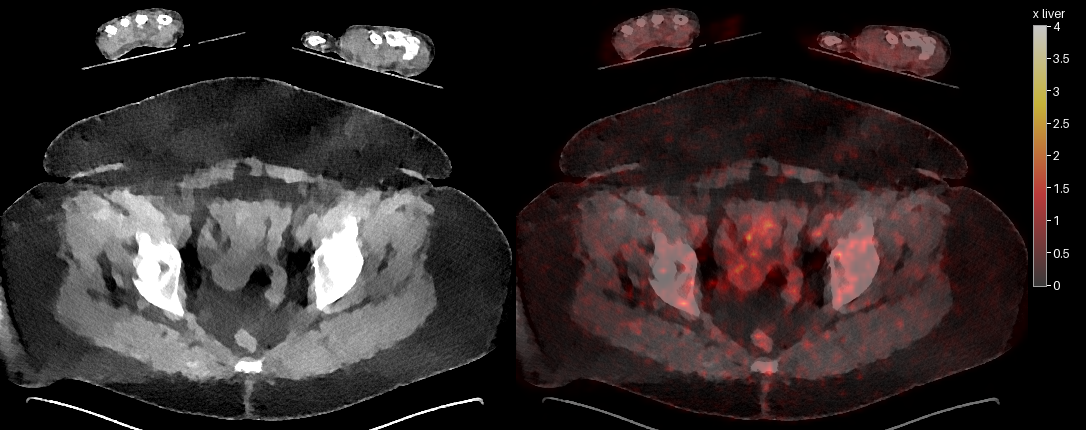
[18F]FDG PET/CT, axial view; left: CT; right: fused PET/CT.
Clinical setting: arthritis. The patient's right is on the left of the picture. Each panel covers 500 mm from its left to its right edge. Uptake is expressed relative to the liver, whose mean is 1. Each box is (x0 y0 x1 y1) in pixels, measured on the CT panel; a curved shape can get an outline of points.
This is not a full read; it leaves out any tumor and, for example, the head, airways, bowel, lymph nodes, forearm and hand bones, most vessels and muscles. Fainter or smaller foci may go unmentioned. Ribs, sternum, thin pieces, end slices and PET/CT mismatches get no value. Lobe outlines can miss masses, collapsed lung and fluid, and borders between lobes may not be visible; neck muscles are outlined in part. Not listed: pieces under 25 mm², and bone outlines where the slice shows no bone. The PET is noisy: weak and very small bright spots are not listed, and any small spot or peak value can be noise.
Pelvis.
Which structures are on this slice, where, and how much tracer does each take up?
Anatomy and uptake:
- Left external iliac or femoral artery: (308 214 317 222)
- Right external iliac or femoral artery: (171 214 180 222)
- Left external iliac or femoral vein: (297 220 311 242)
- Right external iliac or femoral vein: (177 217 190 236)
- Left gluteus maximus: (280 275 431 376); mean uptake 0.2 times the liver's
- Right gluteus maximus: outline 74,278 87,294 117,311 196,338 216,355 222,370 210,377 164,370 67,327 61,319 58,303 66,284; mean uptake 0.2 times the liver's
- Left gluteus medius: (375 208 424 294); mean uptake 0.3 times the liver's
- Right gluteus medius: (64 212 103 290); mean uptake 0.3 times the liver's
- Left gluteus minimus: (358 217 382 291); mean uptake 0.3 times the liver's
- Right gluteus minimus: (106 231 131 290); mean uptake 0.4 times the liver's
- Left iliopsoas: (312 195 362 237); mean uptake 0.3 times the liver's
- Right iliopsoas: (131 203 176 240); mean uptake 0.2 times the liver's
- Left ilium and acetabulum: (313 220 363 308); mean uptake 0.7 times the liver's
- Right hip bone around the acetabulum: (135 236 183 316); mean uptake 0.5 times the liver's
- Coccyx or lowest sacrum: (235 362 260 371)
- Right femur: (135 254 160 284); mean uptake 0.5 times the liver's